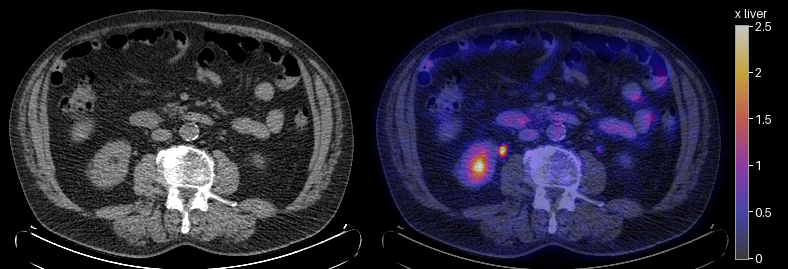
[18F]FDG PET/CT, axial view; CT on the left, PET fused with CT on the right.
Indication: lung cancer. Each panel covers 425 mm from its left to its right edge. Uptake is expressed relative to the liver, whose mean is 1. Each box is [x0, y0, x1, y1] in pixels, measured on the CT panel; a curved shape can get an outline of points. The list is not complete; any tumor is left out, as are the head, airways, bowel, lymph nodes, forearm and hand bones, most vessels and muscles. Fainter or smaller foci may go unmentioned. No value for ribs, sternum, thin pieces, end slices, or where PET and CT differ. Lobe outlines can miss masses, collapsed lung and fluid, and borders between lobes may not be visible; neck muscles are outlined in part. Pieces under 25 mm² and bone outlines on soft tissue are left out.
The slice passes through the abdomen.
| Structure | Location | Uptake |
|---|---|---|
| left kidney | [254, 155, 263, 164] | - |
| right kidney | [90, 141, 130, 186] | mean uptake 1.2 times the liver's |
| liver | [72, 121, 91, 140] | - |
| pancreas | [163, 102, 184, 114] | - |
| aorta | [179, 123, 198, 140] | mean uptake 0.7 times the liver's |
| inferior vena cava | [151, 128, 171, 141] | - |
| left deep back muscles | [192, 204, 250, 239] | mean uptake 0.2 times the liver's |
| right deep back muscles | [116, 206, 178, 241] | mean uptake 0.2 times the liver's |
| left psoas | [215, 153, 237, 193] | mean uptake 0.2 times the liver's |
| right psoas | [133, 155, 154, 195] | mean uptake 0.2 times the liver's |
| vertebrae (parts of two levels) | [157, 147, 235, 210] and [172, 198, 181, 210] and [192, 199, 201, 208] and [181, 213, 188, 232] | mean uptake 0.4 times the liver's |
On PET there is increased uptake at [107, 160, 116, 171] and [133, 147, 138, 153], in or next to the right kidney (brightest of these: peak above 2.5 times the liver's mean, the top of the scale).